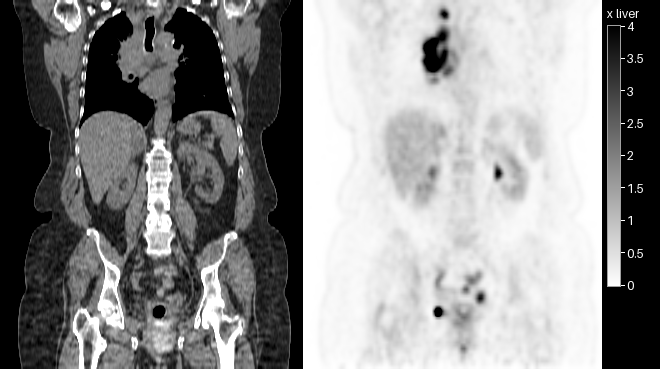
PET/CT with FDG, coronal slice; CT on the left, PET in inverted gray scale on the right.
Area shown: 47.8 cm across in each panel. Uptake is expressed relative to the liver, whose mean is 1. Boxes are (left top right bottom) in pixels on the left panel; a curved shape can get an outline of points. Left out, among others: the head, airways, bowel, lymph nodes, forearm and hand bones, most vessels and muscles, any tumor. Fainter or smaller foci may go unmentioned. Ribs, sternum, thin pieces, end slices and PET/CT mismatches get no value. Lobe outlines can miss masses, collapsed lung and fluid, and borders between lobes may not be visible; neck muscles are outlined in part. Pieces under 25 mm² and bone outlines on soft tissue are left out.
The plane lies in the middle of the trunk.
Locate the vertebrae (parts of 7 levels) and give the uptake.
At (147 0 158 5) and (148 141 168 155) and (147 159 171 174) and (147 178 170 196) and (147 197 155 215) and (157 197 169 209) and (146 216 170 234) and (147 235 170 255); mean uptake 0.9 times the liver's.
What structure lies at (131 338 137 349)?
Right inferior pubic (ischiopubic) ramus.
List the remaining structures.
Right kidney: (106 163 136 209); mean uptake 1.4 times the liver's
Right gluteus medius: (68 235 97 315); mean uptake 0.4 times the liver's
Left clavicle: (193 0 199 2)
Right iliopsoas: (101 238 124 268); mean uptake 0.4 times the liver's
Right ribs: (113 9 119 15) and (97 22 103 27) and (89 31 94 37) and (85 44 88 49) and (83 56 86 65) and (81 72 85 80) and (80 88 83 96) and (80 106 83 118) and (75 128 77 137) and (75 144 78 155) and (75 166 80 174)
Left humerus: (224 0 249 18); mean uptake 0.4 times the liver's
Pulmonary artery: (161 50 176 62) and (131 66 140 71); mean uptake 0.7 times the liver's
Left gluteus minimus: (219 272 234 312)
Stomach: (177 119 201 133); mean uptake 0.9 times the liver's
Spleen: outline 199,109 212,109 213,113 222,113 232,122 236,134 236,155 233,165 226,165 226,159 220,146 221,134 215,133 213,128 210,127 209,118 196,115 195,118 192,118 191,121 185,121 184,124 183,119 189,116 190,113 198,113; mean uptake 0.8 times the liver's
Left scapula: (228 16 232 18) and (213 0 215 5)
Left kidney: outline 180,141 188,141 189,144 202,147 203,150 211,153 216,159 219,168 223,172 224,183 219,199 216,199 215,202 207,202 201,196 197,196 196,184 201,184 203,191 208,191 209,194 212,193 213,184 210,180 210,169 204,168 202,171 197,165 196,156 192,152 179,158 177,147; mean uptake 1.1 times the liver's
Left inferior pubic (ischiopubic) ramus: (177 338 183 349)
Left psoas: (171 166 193 240); mean uptake 0.3 times the liver's
Liver: (80 109 144 202); here 1.1 times the whole liver's mean
Left upper lobe: (166 9 221 77); mean uptake 0.2 times the liver's
Right psoas: (125 169 144 246); mean uptake 0.4 times the liver's
Aorta: (154 100 171 137) and (157 31 173 46); mean uptake 0.7 times the liver's
Right lower lobe: (81 75 152 124); mean uptake 0.3 times the liver's
Right upper lobe: (88 13 131 71); mean uptake 0.3 times the liver's
Right ilium and acetabulum: outline 87,228 94,228 97,231 106,259 118,269 116,293 121,306 124,327 110,324 107,313 102,312 98,305 103,290 106,269 95,241 86,234; mean uptake 0.8 times the liver's
Left gluteus medius: (225 241 253 312); mean uptake 0.3 times the liver's
Left femur: (202 303 243 368); mean uptake 0.4 times the liver's
Right clavicle: (102 3 109 8)
Left ilium and acetabulum: outline 229,231 234,231 236,237 225,250 224,259 217,269 220,299 223,300 223,305 220,306 220,309 207,309 203,316 206,324 199,324 198,327 194,327 199,306 204,296 202,269 212,266 213,263 220,259 224,249 224,238 229,234; mean uptake 0.6 times the liver's
Right middle lobe: (86 69 122 83)
Right gluteus minimus: outline 99,269 102,269 103,280 97,302 95,305 89,305 88,309 84,309 84,306 92,296
Left atrium: (144 72 168 96); mean uptake 0.7 times the liver's
Left ribs: (187 6 194 15) and (202 19 209 24) and (213 31 217 37) and (218 44 222 49) and (222 56 225 62) and (224 72 228 80) and (227 88 231 96) and (232 106 236 115) and (237 125 242 137) and (239 147 242 155) and (238 166 242 177)
Left iliopsoas: (198 244 220 268); mean uptake 0.3 times the liver's
Pancreas: (205 141 212 149)
Right femur: (73 306 110 368); mean uptake 0.6 times the liver's
Left iliac vein: (173 247 187 262)
Right humerus: (54 0 80 24); mean uptake 0.4 times the liver's
Right scapula: (65 19 80 33) and (88 6 94 15)
Left lower lobe: (173 69 232 121); mean uptake 0.3 times the liver's
Increased uptake in or close to the left kidney lies at (192 166 198 177); peak above 4 times the liver's mean, the top of the scale. On PET there is increased uptake at (126 169 131 177), in or next to the right kidney (peak uptake 2.4 times the liver's mean).
Increased uptake in the chest, right of the midline, next to the right upper lobe covers (118 25 155 83) (peak above 4 times the liver's mean, the top of the scale). There is a focus of increased uptake in the lower neck or upper chest, right of the midline (peak above 4 times the liver's mean, the top of the scale), at (135 6 146 21).
Further areas of uptake in the abdomen or pelvis: (130 306 140 315), (173 291 181 302), (166 278 171 284), (156 313 163 318), (160 288 165 290) and (158 347 161 349); highest among them: peak above 4 times the liver's mean, the top of the scale.